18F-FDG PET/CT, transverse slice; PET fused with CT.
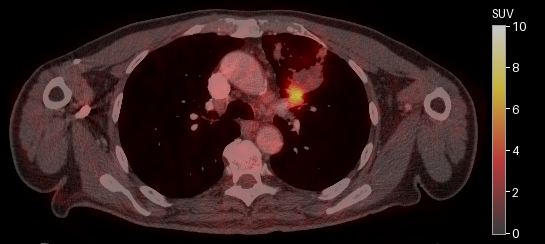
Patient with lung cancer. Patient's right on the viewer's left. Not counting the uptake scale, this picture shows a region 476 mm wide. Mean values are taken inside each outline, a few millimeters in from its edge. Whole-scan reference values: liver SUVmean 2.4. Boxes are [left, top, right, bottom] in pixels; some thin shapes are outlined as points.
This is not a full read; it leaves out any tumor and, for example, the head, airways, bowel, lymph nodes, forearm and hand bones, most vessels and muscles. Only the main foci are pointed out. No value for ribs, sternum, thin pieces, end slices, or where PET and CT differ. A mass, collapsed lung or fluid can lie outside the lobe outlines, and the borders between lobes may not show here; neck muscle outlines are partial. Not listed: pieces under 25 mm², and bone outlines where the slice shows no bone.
Thoracic level.
Outlined structures:
- Left lower lobe: [270, 122, 368, 189]; SUVmean 0.5, well below the liver
- Right lower lobe: [138, 122, 239, 197]; SUVmean 0.5, well below the liver
- Left upper lobe: [294, 51, 370, 129] and [263, 33, 312, 86] and [275, 118, 285, 121]; SUVmean 0.7, well below the liver
- Right upper lobe: [118, 33, 242, 174]; SUVmean 0.5, well below the liver
- Aorta: [221, 51, 263, 93] and [257, 125, 282, 153]; SUVmean 2.0, below the liver
- Left deep back muscles: [254, 196, 291, 215]; SUVmean 0.9
- Right deep back muscles: [203, 198, 243, 215]; SUVmean 1.1
- Left humerus: [424, 87, 450, 119]; SUVmean 0.8
- Right humerus: [43, 76, 71, 108]; SUVmean 0.6
- Left scapula: outline 364,184 370,186 370,192 365,197 334,212 327,212 328,208 336,205; SUVmean 0.8
- Right scapula: outline 104,173 116,179 137,204 149,213 141,213 121,191 107,188 100,179
- Sternum: [231, 20, 260, 36]
- Vertebra: [223, 141, 277, 204]; SUVmean 1.6
- Right ribs: [186, 27, 199, 33] and [126, 51, 146, 72] and [113, 93, 122, 121] and [117, 147, 126, 170] and [141, 187, 169, 206]
- Left ribs: [294, 25, 323, 44] and [349, 61, 366, 81] and [369, 102, 377, 123] and [358, 144, 371, 169] and [263, 165, 271, 174] and [320, 179, 348, 198]
A focus of increased uptake lies in the chest, left of the midline, next to the left upper lobe, at [285, 81, 305, 107]; peak SUV 6.9 in this picture.